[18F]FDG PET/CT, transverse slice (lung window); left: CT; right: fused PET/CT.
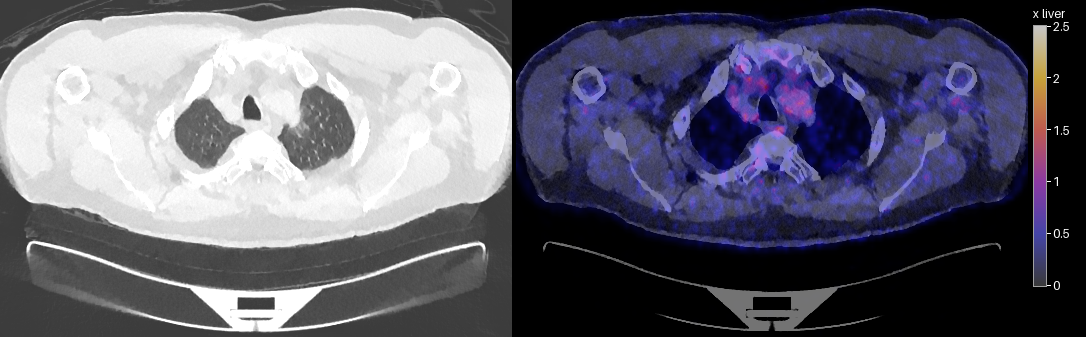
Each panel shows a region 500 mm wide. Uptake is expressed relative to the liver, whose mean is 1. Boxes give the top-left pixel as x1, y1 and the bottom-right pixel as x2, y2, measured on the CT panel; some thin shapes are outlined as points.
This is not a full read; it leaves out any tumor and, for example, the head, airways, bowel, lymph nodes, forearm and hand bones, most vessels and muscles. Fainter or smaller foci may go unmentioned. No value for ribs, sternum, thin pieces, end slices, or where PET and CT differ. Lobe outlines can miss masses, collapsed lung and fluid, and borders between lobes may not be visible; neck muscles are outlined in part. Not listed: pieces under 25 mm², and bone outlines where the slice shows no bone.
The slice passes through the thoracic inlet.
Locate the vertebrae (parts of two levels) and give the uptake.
At x1=238 y1=131 x2=276 y2=155 and x1=264 y1=154 x2=287 y2=182 and x1=226 y1=156 x2=251 y2=182; mean uptake 0.5 times the liver's.
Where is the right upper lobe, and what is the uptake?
At x1=172 y1=96 x2=243 y2=169; mean uptake 0.2 times the liver's.
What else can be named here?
Left ribs: x1=287 y1=48 x2=317 y2=86 and x1=328 y1=73 x2=348 y2=98 and x1=354 y1=117 x2=368 y2=162 and outline 278,146 281,155 303,174 303,178 297,179 295,176 289,176 275,157 275,150
Right ribs: outline 220,46 220,65 213,71 210,84 205,91 189,99 188,91 198,69 and x1=157 y1=106 x2=173 y2=136 and outline 237,148 240,156 219,179 212,179 203,184 184,176 188,173 199,176 215,170 231,160
Aorta: x1=269 y1=92 x2=295 y2=120
Left scapula: outline 425,131 429,131 427,143 410,154 400,177 365,210 368,199 386,188 404,167 411,136 414,133 421,135
Right scapula: outline 90,128 103,131 108,136 115,167 120,175 135,190 145,194 154,209 150,210 144,201 124,184 116,172 112,159 103,150 95,149 92,146 87,135; mean uptake 0.2 times the liver's
Left deep back muscles: x1=263 y1=177 x2=296 y2=205; mean uptake 0.3 times the liver's
Right deep back muscles: x1=218 y1=176 x2=254 y2=204; mean uptake 0.4 times the liver's
Sternum: x1=227 y1=39 x2=285 y2=66
Right clavicle: x1=221 y1=53 x2=235 y2=72
Left upper lobe: x1=278 y1=84 x2=355 y2=170; mean uptake 0.2 times the liver's
Left humerus: x1=430 y1=61 x2=461 y2=94; mean uptake 0.4 times the liver's
Left clavicle: x1=279 y1=64 x2=284 y2=69
Right humerus: x1=57 y1=65 x2=88 y2=103; mean uptake 0.3 times the liver's